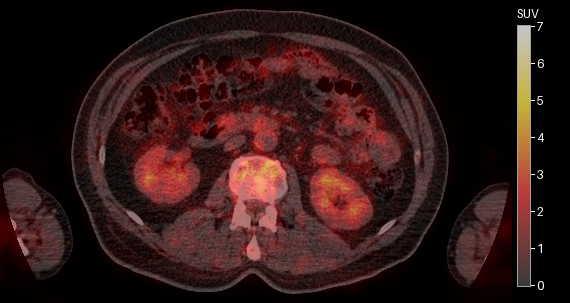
PET/CT with FDG, transverse slice; PET fused with CT.
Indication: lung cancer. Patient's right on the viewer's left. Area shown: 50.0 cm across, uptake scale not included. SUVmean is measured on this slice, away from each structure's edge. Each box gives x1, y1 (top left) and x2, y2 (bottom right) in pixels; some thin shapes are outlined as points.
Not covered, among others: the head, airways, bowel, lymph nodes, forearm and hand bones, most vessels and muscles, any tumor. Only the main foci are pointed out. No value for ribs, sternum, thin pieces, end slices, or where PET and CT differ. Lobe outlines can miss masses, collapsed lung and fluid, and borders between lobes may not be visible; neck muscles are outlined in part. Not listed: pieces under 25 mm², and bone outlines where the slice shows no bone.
The slice passes through the abdomen.
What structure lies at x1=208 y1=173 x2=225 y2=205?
Right psoas, SUVmean 0.9.
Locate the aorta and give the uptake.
At x1=254 y1=130 x2=277 y2=149; SUVmean 1.4.
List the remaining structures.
Pancreas: x1=221 y1=112 x2=243 y2=120
Inferior vena cava: x1=224 y1=135 x2=245 y2=149
Left deep back muscles: x1=263 y1=224 x2=339 y2=271; SUVmean 0.7
Vertebrae (parts of two levels): x1=229 y1=156 x2=287 y2=231 and x1=240 y1=212 x2=250 y2=226 and x1=260 y1=215 x2=268 y2=226 and x1=248 y1=238 x2=259 y2=259; SUVmean 2.9
Left ribs: x1=414 y1=150 x2=419 y2=163 and x1=380 y1=220 x2=394 y2=232
Right ribs: x1=100 y1=146 x2=103 y2=162 and x1=126 y1=210 x2=142 y2=223
Right deep back muscles: x1=167 y1=221 x2=243 y2=266; SUVmean 0.7
Left kidney: x1=311 y1=169 x2=373 y2=229; SUVmean 2.5
Right kidney: x1=134 y1=146 x2=199 y2=203; SUVmean 2.3
Left psoas: x1=288 y1=167 x2=300 y2=208